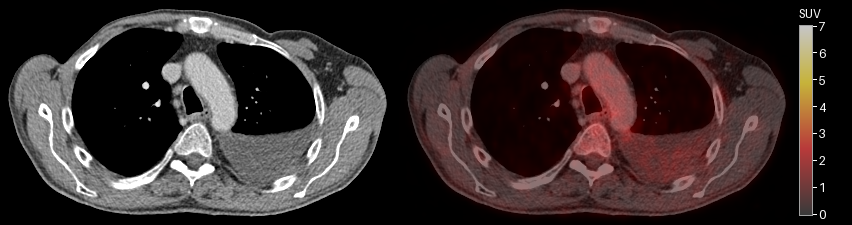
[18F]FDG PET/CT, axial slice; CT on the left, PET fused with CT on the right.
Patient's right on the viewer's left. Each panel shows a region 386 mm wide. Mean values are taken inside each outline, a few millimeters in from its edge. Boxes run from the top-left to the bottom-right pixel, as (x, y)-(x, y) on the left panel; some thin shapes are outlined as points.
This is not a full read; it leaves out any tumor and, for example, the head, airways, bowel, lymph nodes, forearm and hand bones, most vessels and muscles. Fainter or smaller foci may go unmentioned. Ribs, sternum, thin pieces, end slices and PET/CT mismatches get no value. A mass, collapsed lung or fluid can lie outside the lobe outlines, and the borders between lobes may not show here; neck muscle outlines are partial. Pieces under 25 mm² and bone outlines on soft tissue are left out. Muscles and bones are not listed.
Thoracic level.
Left upper lobe (219, 45)-(314, 134): SUVmean 0.5. Right upper lobe, (72, 29)-(181, 174), SUVmean 0.4. The aorta is at (185, 54)-(236, 130), SUVmean 1.4.